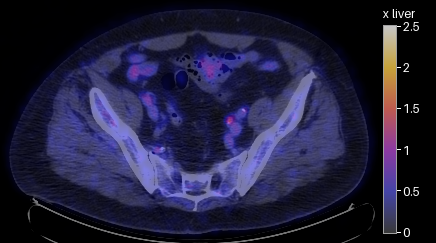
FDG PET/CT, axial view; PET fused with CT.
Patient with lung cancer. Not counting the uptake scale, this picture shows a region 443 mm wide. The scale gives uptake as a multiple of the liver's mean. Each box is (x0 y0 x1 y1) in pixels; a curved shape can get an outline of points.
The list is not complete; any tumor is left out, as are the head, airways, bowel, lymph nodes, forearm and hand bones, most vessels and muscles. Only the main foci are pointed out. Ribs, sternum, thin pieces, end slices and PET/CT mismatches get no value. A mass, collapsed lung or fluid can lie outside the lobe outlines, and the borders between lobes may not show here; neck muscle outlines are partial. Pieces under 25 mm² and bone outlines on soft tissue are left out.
Pelvis.
Left iliac artery: (237 109 245 117). Right iliac artery: (143 97 150 106). Left iliac vein: (230 121 241 136). Right iliac vein at (148 105 157 120). Left deep back muscles at (202 199 224 208). Right deep back muscles at (167 197 191 209). Left gluteus maximus, (246 166 323 203), mean uptake 0.2 times the liver's. The right gluteus maximus is at (53 162 150 205), mean uptake 0.2 times the liver's. Left gluteus medius (266 95 340 173): mean uptake 0.3 times the liver's. Right gluteus medius (48 95 128 172): mean uptake 0.3 times the liver's. Left gluteus minimus, outline 313,83 318,84 323,91 314,117 292,139 280,144 280,140 299,122 308,90, mean uptake 0.2 times the liver's. Right gluteus minimus outline 75,89 83,92 90,112 114,140 116,148 94,134 72,107 68,95: mean uptake 0.3 times the liver's. The left iliopsoas is at (248 74 302 132), mean uptake 0.2 times the liver's. Right iliopsoas (91 74 141 127): mean uptake 0.3 times the liver's. The left ilium is at outline 310,73 314,76 298,122 276,143 254,182 241,195 238,187 241,170 247,158 245,154 255,140 278,121 303,79, mean uptake 0.4 times the liver's. The right ilium is at outline 92,88 102,93 113,112 135,134 146,152 153,172 154,189 150,193 135,174 118,142 94,118 89,97, mean uptake 0.5 times the liver's. Sacrum (149 153 245 208): mean uptake 0.4 times the liver's.